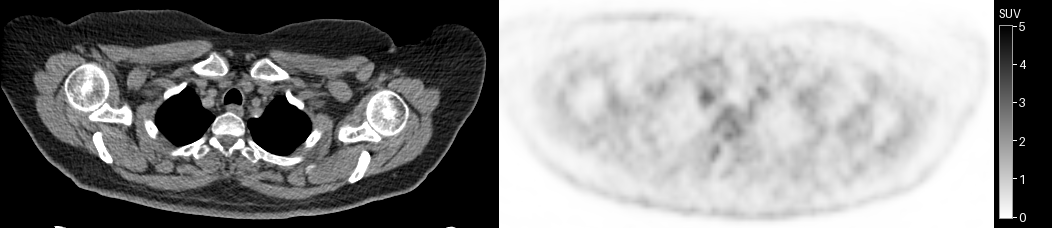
PET/CT with FDG, axial view; CT on the left, PET in inverted gray scale on the right.
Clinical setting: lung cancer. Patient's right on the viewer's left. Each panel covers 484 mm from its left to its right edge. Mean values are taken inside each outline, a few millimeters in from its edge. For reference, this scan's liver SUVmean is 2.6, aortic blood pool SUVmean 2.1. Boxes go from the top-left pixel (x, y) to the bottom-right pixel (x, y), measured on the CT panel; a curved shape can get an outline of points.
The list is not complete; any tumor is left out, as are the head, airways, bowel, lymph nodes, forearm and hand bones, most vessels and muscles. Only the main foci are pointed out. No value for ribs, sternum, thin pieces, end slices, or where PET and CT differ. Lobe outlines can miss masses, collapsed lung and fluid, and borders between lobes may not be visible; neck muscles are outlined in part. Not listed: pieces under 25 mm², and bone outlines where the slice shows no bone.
Level of the thoracic inlet.
| Structure | Location | Uptake |
|---|---|---|
| upper lobe of the left lung | (249, 98) to (310, 154) | mean SUV 0.6, well below the liver |
| upper lobe of the right lung | (157, 89) to (213, 144) | mean SUV 0.6, well below the liver |
| left lobe of the thyroid | (237, 81) to (253, 93) | - |
| right lobe of the thyroid | (221, 83) to (230, 87) | - |
| left paraspinal muscles | (231, 155) to (257, 178) | mean SUV 1.0 |
| right paraspinal muscles | (194, 151) to (222, 174) | mean SUV 1.2 |
| left clavicle | (251, 60) to (290, 81) | mean SUV 1.0 |
| right clavicle | (190, 55) to (226, 75) | mean SUV 1.4 |
| left humerus | (366, 90) to (408, 137) | mean SUV 0.7 |
| right humerus | (64, 64) to (109, 114) | mean SUV 0.6 |
| left scapula | (338, 121) to (381, 141) and (350, 151) to (370, 181) | mean SUV 1.1 |
| right scapula | (88, 102) to (131, 124) and (92, 132) to (111, 162) | mean SUV 1.2 |
| vertebrae (parts of two levels) | (212, 112) to (243, 134) and (211, 138) to (219, 145) and (234, 140) to (257, 162) and (194, 146) to (208, 158) | mean SUV 2.1 |
| right ribs | (164, 83) to (185, 99) and (146, 122) to (157, 137) and (174, 139) to (203, 154) | - |
| left ribs | (286, 92) to (302, 108) and (306, 132) to (319, 147) and outline (249, 142) (271, 154) (286, 159) (299, 159) (299, 161) (291, 164) (266, 161) (257, 154) | - |